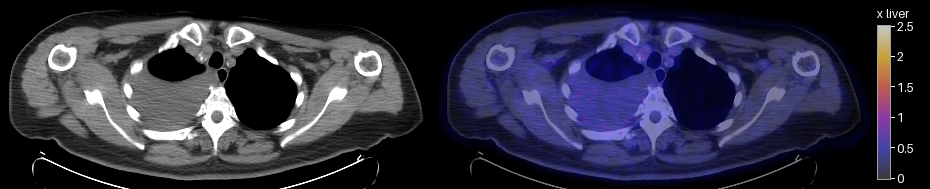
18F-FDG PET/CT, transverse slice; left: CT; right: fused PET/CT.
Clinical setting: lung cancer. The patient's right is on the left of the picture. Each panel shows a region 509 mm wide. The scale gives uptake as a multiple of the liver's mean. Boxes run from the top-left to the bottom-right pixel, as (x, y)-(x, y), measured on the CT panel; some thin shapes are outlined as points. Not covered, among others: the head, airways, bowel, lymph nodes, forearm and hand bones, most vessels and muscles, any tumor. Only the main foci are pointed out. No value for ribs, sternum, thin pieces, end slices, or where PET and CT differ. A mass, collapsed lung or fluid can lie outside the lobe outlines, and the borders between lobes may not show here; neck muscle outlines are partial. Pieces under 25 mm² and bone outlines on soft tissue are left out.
Thoracic level.
Anatomy and uptake:
- Left upper lobe: (226, 49)-(295, 128); mean uptake 0.2 times the liver's
- Right upper lobe: (150, 49)-(200, 76); mean uptake 0.3 times the liver's
- Left deep back muscles: (220, 129)-(245, 150); mean uptake 0.3 times the liver's
- Right deep back muscles: (186, 129)-(211, 152); mean uptake 0.4 times the liver's
- Left clavicle: (226, 27)-(254, 45); mean uptake 0.4 times the liver's
- Right clavicle: (178, 23)-(202, 44); mean uptake 0.5 times the liver's
- Left humerus: (354, 50)-(381, 75); mean uptake 0.2 times the liver's
- Right humerus: (49, 44)-(76, 70); mean uptake 0.3 times the liver's
- Left scapula: outline (336, 86) (345, 88) (344, 95) (340, 99) (330, 101) (310, 126) (282, 144) (289, 135) (318, 115)
- Right scapula: outline (95, 89) (99, 91) (110, 118) (132, 139) (141, 143) (142, 147) (130, 141) (110, 122) (99, 103) (91, 103) (88, 100) (86, 90)
- Vertebrae (parts of three levels): (206, 87)-(230, 108) and (202, 107)-(235, 148) and (188, 133)-(195, 137); mean uptake 0.5 times the liver's
- Right ribs: (159, 37)-(177, 52) and (131, 63)-(141, 73) and (125, 84)-(131, 97) and (127, 106)-(138, 120) and (196, 107)-(203, 115) and (144, 128)-(189, 139)
- Left ribs: (258, 49)-(276, 64) and (291, 73)-(300, 84) and (296, 93)-(302, 106) and (230, 108)-(237, 119) and (278, 120)-(293, 131)